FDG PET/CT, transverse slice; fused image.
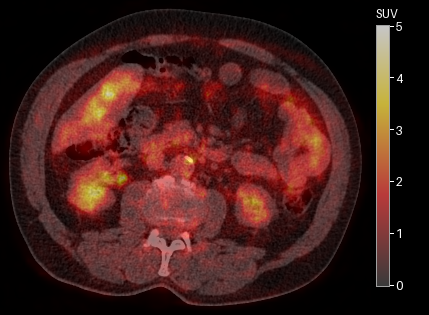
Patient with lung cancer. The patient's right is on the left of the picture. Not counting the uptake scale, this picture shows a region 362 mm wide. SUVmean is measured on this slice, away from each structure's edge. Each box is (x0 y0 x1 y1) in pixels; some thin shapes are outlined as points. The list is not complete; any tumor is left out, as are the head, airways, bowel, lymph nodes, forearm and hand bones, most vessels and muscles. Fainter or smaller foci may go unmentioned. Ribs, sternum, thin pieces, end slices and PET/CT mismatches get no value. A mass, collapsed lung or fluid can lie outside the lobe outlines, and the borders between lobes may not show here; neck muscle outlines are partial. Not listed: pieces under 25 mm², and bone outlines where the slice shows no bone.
Abdominal level.
[{"structure": "left kidney", "location": "(234 184 276 226)", "uptake": "SUVmean 1.9"}, {"structure": "right kidney", "location": "(66 158 115 211)", "uptake": "SUVmean 2.3"}, {"structure": "liver", "location": "(51 64 142 151)", "uptake": "SUVmean 2.1"}, {"structure": "pancreas", "location": "(163 121 196 145)", "uptake": "SUVmean 1.5"}, {"structure": "aorta", "location": "(170 155 193 175)", "uptake": "SUVmean 1.9"}, {"structure": "inferior vena cava", "location": "(147 152 164 169)", "uptake": "SUVmean 1.9"}, {"structure": "left deep back muscles", "location": "(173 246 250 291)", "uptake": "SUVmean 0.6"}, {"structure": "right deep back muscles", "location": "(83 241 158 280)", "uptake": "SUVmean 0.7"}, {"structure": "left psoas", "location": "(202 190 224 235)", "uptake": "SUVmean 0.7"}, {"structure": "right psoas", "location": "(120 182 144 229)", "uptake": "SUVmean 0.8"}, {"structure": "vertebrae (parts of two levels)", "location": "(154 179 173 188) and (180 181 191 192) and (143 229 158 246) and (180 232 190 251) and outline 156,238 164,239 164,245 167,247 177,239 184,244 184,248 174,249 169,256 167,275 159,274 162,250 158,246 151,245"}]